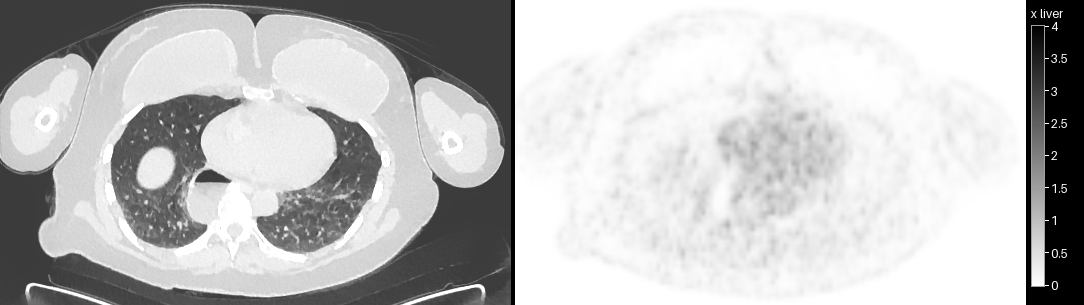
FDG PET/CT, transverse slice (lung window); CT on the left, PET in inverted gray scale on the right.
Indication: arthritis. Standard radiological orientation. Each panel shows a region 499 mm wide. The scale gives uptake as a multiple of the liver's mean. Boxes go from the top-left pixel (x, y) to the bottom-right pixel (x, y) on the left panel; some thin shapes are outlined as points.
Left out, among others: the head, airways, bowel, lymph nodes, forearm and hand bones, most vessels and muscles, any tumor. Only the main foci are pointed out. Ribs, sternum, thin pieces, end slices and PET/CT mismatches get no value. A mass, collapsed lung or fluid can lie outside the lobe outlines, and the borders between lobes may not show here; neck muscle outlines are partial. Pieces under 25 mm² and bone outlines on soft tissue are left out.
Lower chest and upper abdomen.
Liver: (138, 149) to (172, 188). The left lower lobe is at (256, 164) to (378, 254). The right lower lobe is at (110, 152) to (221, 248). Right middle lobe: (112, 93) to (240, 160). The left upper lobe is at (308, 107) to (381, 171), mean uptake 0.1 times the liver's. Myocardium outline (301, 116) (317, 116) (330, 125) (334, 136) (333, 153) (316, 180) (303, 186) (284, 186) (278, 177) (297, 179) (313, 171) (320, 163) (326, 147) (323, 128) (313, 121) (301, 123) (265, 155) (261, 155) (260, 148) (278, 128): mean uptake 0.6 times the liver's. The left atrium is at (255, 159) to (277, 178), mean uptake 1.0 times the liver's. Right atrium (201, 119) to (259, 170): mean uptake 0.8 times the liver's. The left ventricle is at (264, 122) to (325, 178), mean uptake 0.8 times the liver's. The right ventricle is at (234, 102) to (302, 149), mean uptake 0.8 times the liver's. Aorta, (252, 190) to (278, 215), mean uptake 0.7 times the liver's. Left deep back muscles, (237, 245) to (280, 270), mean uptake 0.3 times the liver's. Right deep back muscles (191, 245) to (228, 267): mean uptake 0.3 times the liver's. The left humerus is at (442, 130) to (463, 154), mean uptake 0.1 times the liver's. The right humerus is at (35, 107) to (56, 131), mean uptake 0.1 times the liver's. Sternum: (242, 87) to (273, 99). Vertebrae (parts of two levels), (216, 193) to (249, 240) and (229, 244) to (237, 258), mean uptake 0.5 times the liver's. Right ribs: (123, 104) to (143, 123) and (103, 144) to (113, 163) and (106, 182) to (114, 203) and (118, 218) to (142, 249) and outline (214, 221) (218, 224) (218, 228) (202, 247) (181, 255) (171, 254) (172, 251) (198, 239). Left ribs: (358, 119) to (376, 135) and (381, 151) to (388, 166) and (372, 182) to (382, 201) and (335, 216) to (362, 249) and outline (253, 222) (272, 246) (311, 258) (305, 261) (288, 260) (264, 251) (250, 230).